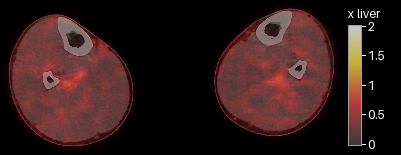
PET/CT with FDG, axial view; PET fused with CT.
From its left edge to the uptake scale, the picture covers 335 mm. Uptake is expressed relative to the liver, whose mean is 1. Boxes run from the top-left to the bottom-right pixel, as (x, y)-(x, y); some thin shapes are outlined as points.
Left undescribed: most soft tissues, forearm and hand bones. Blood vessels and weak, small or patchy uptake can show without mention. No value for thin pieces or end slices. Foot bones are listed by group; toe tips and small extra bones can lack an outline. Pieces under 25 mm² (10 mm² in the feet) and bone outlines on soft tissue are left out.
Lower legs.
Outlined structures:
Left fibula: (288, 60)-(306, 78)
Right fibula: (43, 70)-(59, 88)
Left tibia: (256, 10)-(292, 45); about 0.1 x liver
Right tibia: (56, 16)-(92, 55); about 0.1 x liver